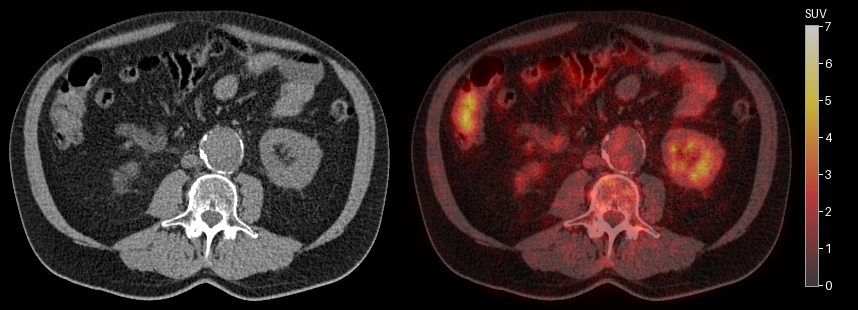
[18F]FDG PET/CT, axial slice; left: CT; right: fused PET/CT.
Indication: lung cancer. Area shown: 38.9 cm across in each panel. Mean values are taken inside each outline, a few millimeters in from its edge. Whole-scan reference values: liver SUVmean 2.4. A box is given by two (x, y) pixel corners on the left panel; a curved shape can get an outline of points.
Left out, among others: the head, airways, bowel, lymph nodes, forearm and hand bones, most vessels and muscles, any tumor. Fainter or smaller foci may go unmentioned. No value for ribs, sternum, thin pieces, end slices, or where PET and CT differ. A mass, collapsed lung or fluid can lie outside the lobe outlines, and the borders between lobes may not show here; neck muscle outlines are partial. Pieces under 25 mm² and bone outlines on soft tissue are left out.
Abdomen.
On this slice:
Left kidney: (258, 128)-(320, 189); mean SUV 2.8, above the liver
Right kidney: (127, 165)-(136, 173)
Aorta: (200, 127)-(243, 170); mean SUV 1.7, below the liver
IVC: (181, 153)-(200, 167)
Left paraspinal muscles: (215, 236)-(286, 276); mean SUV 1.0
Right paraspinal muscles: (127, 230)-(202, 275); mean SUV 0.9
Left psoas muscle: (240, 176)-(260, 221); mean SUV 1.1
Right psoas muscle: (152, 171)-(183, 216); mean SUV 1.3
Vertebrae (parts of two levels): outline (207, 174) (219, 174) (234, 185) (236, 216) (257, 236) (238, 229) (232, 238) (225, 229) (218, 230) (212, 234) (206, 255) (207, 236) (199, 226) (189, 236) (182, 224) (161, 224) (186, 212) (193, 184) and (192, 228)-(200, 236); mean SUV 2.2
On PET there is increased uptake at (296, 161)-(303, 172), in or next to the left kidney (SUV up to 4.7 here).
Further areas of uptake in the abdomen or pelvis: (59, 96)-(71, 127); SUV up to 5.3 here.